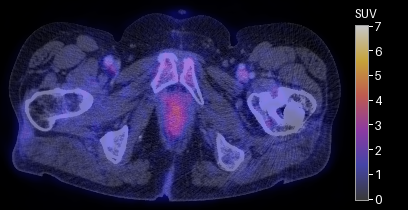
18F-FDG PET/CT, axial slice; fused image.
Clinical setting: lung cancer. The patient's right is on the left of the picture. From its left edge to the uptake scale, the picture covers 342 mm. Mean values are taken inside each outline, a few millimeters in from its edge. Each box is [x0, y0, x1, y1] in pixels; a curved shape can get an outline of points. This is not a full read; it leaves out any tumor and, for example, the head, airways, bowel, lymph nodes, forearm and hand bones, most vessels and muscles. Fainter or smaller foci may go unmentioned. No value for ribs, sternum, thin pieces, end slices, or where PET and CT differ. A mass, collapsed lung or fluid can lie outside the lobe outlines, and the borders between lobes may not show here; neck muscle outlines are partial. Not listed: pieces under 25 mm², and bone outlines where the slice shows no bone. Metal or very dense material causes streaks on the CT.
The slice passes through the pelvis.
| Structure | Location | Uptake |
|---|---|---|
| right femoral artery | [105, 56, 112, 65] | - |
| left gluteus maximus | [194, 145, 304, 185] | SUVmean 0.7 |
| right gluteus maximus | [23, 132, 149, 184] | SUVmean 0.7 |
| left iliopsoas | [256, 79, 270, 88] | - |
| right iliopsoas | [71, 60, 99, 82] | SUVmean 0.9 |
| left ischium | [213, 131, 242, 170] | SUVmean 1.2 |
| left pubic body | [180, 58, 202, 107] | SUVmean 2.1 |
| right hip bone | [151, 52, 176, 94] | SUVmean 1.9 |
| right ischium | [100, 125, 127, 162] | SUVmean 1.2 |
| left femur | [248, 87, 316, 136] | SUVmean 1.1 |
| right femur | [25, 88, 93, 130] | SUVmean 0.9 |